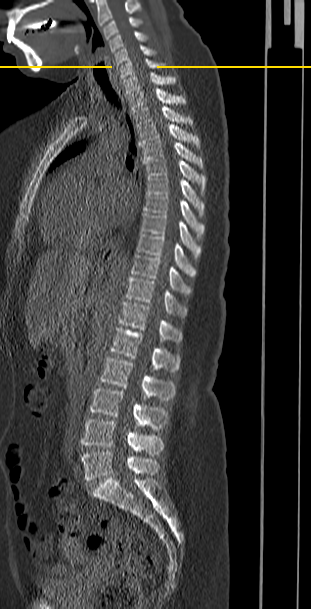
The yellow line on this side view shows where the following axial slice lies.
The line crosses the C6 vertebral body.
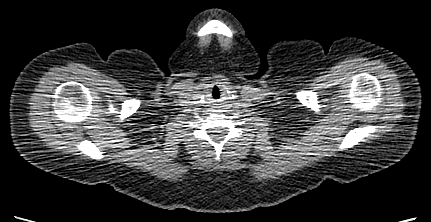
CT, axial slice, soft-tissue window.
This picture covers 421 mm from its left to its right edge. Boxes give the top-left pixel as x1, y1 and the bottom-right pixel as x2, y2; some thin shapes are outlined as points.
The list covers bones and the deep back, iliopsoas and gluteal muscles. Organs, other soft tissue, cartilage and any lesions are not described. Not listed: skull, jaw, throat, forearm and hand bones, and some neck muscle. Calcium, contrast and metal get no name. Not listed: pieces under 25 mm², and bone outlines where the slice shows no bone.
The C6 vertebra is at outline 214,114 236,117 232,117 230,122 240,129 239,136 229,137 222,144 219,159 214,146 207,139 194,134 201,130 201,120. Left clavicle: x1=296 y1=91 x2=325 y2=111. The right clavicle is at x1=117 y1=99 x2=139 y2=119. Left humerus at x1=346 y1=73 x2=381 y2=112. Right humerus at x1=55 y1=81 x2=92 y2=122. The left scapula is at x1=340 y1=125 x2=374 y2=148. The right scapula is at x1=75 y1=140 x2=102 y2=158 and x1=90 y1=103 x2=118 y2=122. The left deep back muscles (part) are at x1=224 y1=140 x2=247 y2=163. Right deep back muscles (part) at x1=186 y1=140 x2=210 y2=162.